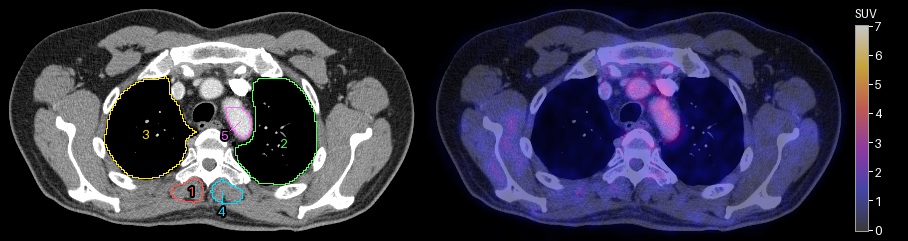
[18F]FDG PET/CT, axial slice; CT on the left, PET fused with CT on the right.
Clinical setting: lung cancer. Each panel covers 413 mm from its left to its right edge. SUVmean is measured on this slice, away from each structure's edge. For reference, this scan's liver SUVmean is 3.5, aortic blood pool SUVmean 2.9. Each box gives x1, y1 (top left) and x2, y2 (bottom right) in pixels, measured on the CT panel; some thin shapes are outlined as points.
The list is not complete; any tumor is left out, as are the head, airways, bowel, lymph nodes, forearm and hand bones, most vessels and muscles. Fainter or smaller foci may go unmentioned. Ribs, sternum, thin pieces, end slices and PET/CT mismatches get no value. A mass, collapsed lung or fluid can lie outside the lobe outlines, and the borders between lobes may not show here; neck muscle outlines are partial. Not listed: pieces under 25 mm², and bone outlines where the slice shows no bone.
Thoracic level.
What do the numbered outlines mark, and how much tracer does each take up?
1: right deep back muscles, SUVmean 1.3
2: left upper lobe, SUVmean 0.8, well below the liver
3: right upper lobe, SUVmean 0.6, well below the liver
4: left deep back muscles, SUVmean 1.0
5: aorta
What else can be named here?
Left clavicle: x1=234 y1=66 x2=246 y2=74
Right clavicle: x1=180 y1=65 x2=193 y2=77
Left scapula: outline 368,128 371,134 355,147 352,163 340,185 344,195 353,197 351,203 341,208 325,204 307,209 299,216 299,207 318,200 345,170 351,157 351,136; SUVmean 0.8
Right scapula: outline 58,117 75,128 71,152 82,174 102,194 118,198 117,209 104,200 79,200 69,194 68,191 79,184 79,178 68,153 68,135 56,125; SUVmean 0.9
Sternum: x1=178 y1=42 x2=247 y2=64
Vertebrae (parts of two levels): x1=197 y1=128 x2=225 y2=144 and x1=177 y1=148 x2=242 y2=186; SUVmean 1.7
Right ribs: x1=140 y1=50 x2=166 y2=78 and x1=104 y1=87 x2=119 y2=110 and x1=93 y1=138 x2=103 y2=157 and x1=180 y1=149 x2=194 y2=167 and x1=109 y1=171 x2=132 y2=189
Left ribs: x1=257 y1=48 x2=282 y2=77 and x1=301 y1=79 x2=319 y2=110 and x1=315 y1=147 x2=325 y2=169 and x1=225 y1=149 x2=250 y2=182 and x1=277 y1=184 x2=306 y2=197